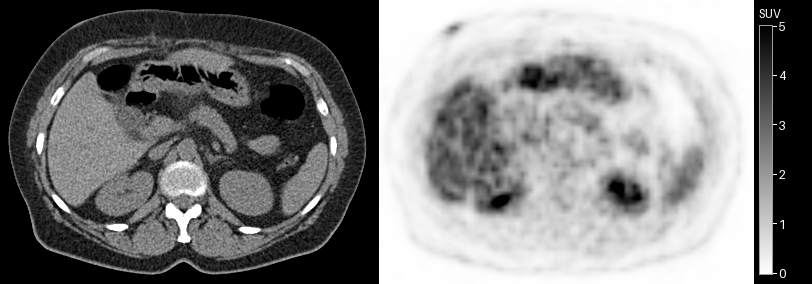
PET/CT with FDG, axial view; CT on the left, PET in inverted gray scale on the right.
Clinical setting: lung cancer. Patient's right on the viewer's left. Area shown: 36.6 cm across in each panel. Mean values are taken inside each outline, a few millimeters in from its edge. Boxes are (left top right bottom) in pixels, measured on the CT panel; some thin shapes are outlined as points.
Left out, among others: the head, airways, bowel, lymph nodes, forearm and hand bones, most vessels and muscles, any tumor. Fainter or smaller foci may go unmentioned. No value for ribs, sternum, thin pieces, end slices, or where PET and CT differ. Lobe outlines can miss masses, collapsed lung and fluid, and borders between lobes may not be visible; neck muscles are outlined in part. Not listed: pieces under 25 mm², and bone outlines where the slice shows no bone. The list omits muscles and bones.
The slice passes through the abdomen.
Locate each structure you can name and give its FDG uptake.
On this slice:
Left adrenal gland: (206 152 225 164)
Gallbladder: (118 112 123 124)
Left kidney: (220 171 273 214); SUVmean about 3.6
Right kidney: (96 171 152 214); SUVmean about 3.4
Liver: (47 72 168 205) and (164 49 234 70); SUVmean about 3.0
Pancreas: (190 106 236 151); SUVmean about 2.0
Spleen: (281 143 326 214); SUVmean about 2.4
Stomach: (133 61 251 107); SUVmean about 3.3; in or next to it: peak over SUV 5, where the scale ends
Aorta: (177 138 196 159); SUVmean about 1.8
Inferior vena cava: (149 145 168 159)
Portal and splenic vein: (140 120 160 136) and (213 143 220 151)
On PET there is increased uptake at (231 181 244 198) and (253 194 261 199), in or next to the left kidney (highest among them: peak over SUV 5, where the scale ends). On PET there is increased uptake at (113 195 130 207), in or next to the right kidney (peak over SUV 5, where the scale ends).